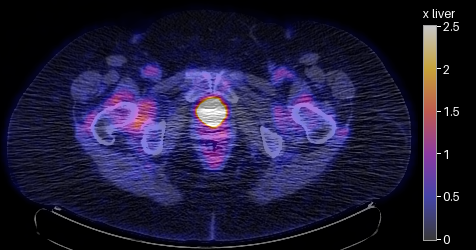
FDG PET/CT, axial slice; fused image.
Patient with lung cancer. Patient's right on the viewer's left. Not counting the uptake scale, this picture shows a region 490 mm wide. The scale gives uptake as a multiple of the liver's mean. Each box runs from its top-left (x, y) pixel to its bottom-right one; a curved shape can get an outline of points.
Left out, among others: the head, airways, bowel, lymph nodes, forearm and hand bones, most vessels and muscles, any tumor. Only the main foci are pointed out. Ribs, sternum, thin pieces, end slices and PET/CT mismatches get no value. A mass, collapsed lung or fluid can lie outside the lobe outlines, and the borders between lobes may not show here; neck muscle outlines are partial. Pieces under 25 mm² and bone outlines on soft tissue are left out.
The slice passes through the pelvis.
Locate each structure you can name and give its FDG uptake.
Structures:
- Right femoral artery: (142, 71) to (148, 76)
- Right femoral vein: (149, 70) to (159, 79)
- Left gluteus maximus: (251, 148) to (333, 202); mean uptake 0.3 times the liver's
- Right gluteus maximus: (85, 142) to (178, 203); mean uptake 0.3 times the liver's
- Left iliopsoas: (291, 81) to (311, 99); mean uptake 0.5 times the liver's
- Right iliopsoas: (114, 77) to (136, 96); mean uptake 0.6 times the liver's
- Left ischium: (260, 126) to (282, 157); mean uptake 0.4 times the liver's
- Left pubic bone: (213, 71) to (237, 103); mean uptake 0.6 times the liver's
- Right ischium: (141, 122) to (164, 154); mean uptake 0.5 times the liver's
- Right pubic bone: (185, 71) to (211, 101)
- Left femur: (291, 103) to (335, 143); mean uptake 0.5 times the liver's
- Right femur: (90, 101) to (138, 144); mean uptake 0.6 times the liver's
Further areas of uptake in the abdomen or pelvis: (196, 98) to (225, 126); peak over 2.5 x liver, where the scale ends.